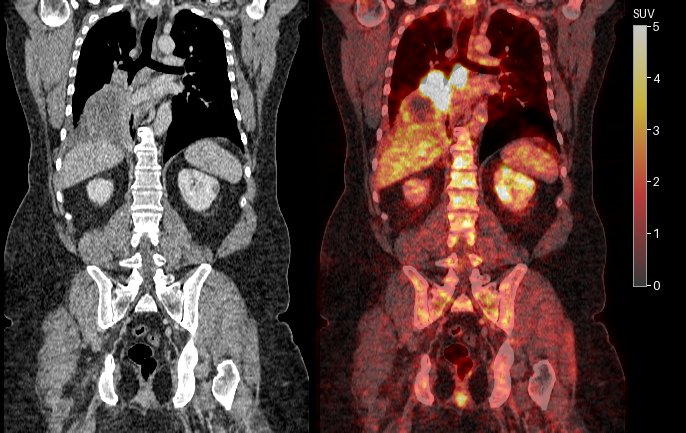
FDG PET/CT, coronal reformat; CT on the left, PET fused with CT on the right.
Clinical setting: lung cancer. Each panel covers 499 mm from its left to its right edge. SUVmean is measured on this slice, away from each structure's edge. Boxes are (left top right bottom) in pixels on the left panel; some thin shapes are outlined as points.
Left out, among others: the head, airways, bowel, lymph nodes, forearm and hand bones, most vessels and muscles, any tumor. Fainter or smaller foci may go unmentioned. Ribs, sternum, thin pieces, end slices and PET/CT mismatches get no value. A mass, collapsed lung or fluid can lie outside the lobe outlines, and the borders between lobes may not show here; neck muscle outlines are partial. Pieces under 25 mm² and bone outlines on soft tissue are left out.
The plane lies in the back part of the trunk.
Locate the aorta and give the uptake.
At (154 103 171 136) and (157 36 174 53); SUVmean about 1.9, below the liver.
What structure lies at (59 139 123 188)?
Liver, SUVmean about 2.8.
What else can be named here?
Left gluteus minimus: (204 347 207 350)
Left ribs: (191 9 203 14) and (214 19 221 23) and (223 30 229 36) and (225 43 231 50) and (227 56 232 65) and (229 73 234 80) and (230 90 236 98) and (235 111 240 119) and (241 133 246 143) and (246 167 249 175) and (241 199 245 205)
Right middle lobe: (72 84 100 113)
Left upper lobe: (171 11 229 87); SUVmean about 0.6, well below the liver
Pulmonary artery: (165 56 182 66) and (116 77 123 80); SUVmean about 2.4, similar to the liver
Vertebrae (parts of 10 levels): (146 0 158 3) and (141 127 146 130) and (135 133 155 149) and (135 152 160 168) and (131 171 160 188) and (131 191 162 209) and (132 212 160 231) and (131 232 140 245) and (147 232 157 245) and (119 253 140 267) and (154 253 165 265) and (126 268 141 284) and (154 268 173 284); SUVmean about 3.4
Right gluteus medius: (66 270 96 331); SUVmean about 0.8
Left ilium: (180 262 210 335); SUVmean about 2.2
Left psoas: (162 201 187 260); SUVmean about 1.1
Left humerus: (246 0 265 18); SUVmean about 1.0
Left femur: (212 360 238 410); SUVmean about 0.8
Right ilium: (87 266 112 329); SUVmean about 2.3
Left atrium: (141 81 163 96)
Right kidney: (86 178 112 203); SUVmean about 2.4, similar to the liver
Spleen: (183 139 241 183); SUVmean about 2.1, below the liver
Right ribs: (108 6 121 12) and (89 15 97 21) and (82 26 87 33) and (76 37 81 46) and (72 51 79 59) and (69 67 75 76) and (68 84 73 95) and (65 105 70 115) and (61 129 64 140) and (56 157 60 170) and (56 191 61 200) and (65 214 70 218)
Right gluteus maximus: (39 307 75 432); SUVmean about 0.7
Right clavicle: (88 0 98 3)
Left lower lobe: (163 82 242 160); SUVmean about 0.4, well below the liver
Left gluteus medius: (200 272 253 357); SUVmean about 1.1
Right humerus: (40 0 68 25); SUVmean about 0.8
Right scapula: (71 0 76 8)
Sacrum: (155 283 183 321) and (112 283 137 321) and (135 294 156 310); SUVmean about 2.4
Left clavicle: (210 0 218 3)
Left hip bone: (173 339 197 408); SUVmean about 1.7
Left kidney: (177 169 218 211); SUVmean about 3.5, above the liver
Right psoas: (107 197 129 254); SUVmean about 1.1
Right upper lobe: (75 11 134 89); SUVmean about 0.6, well below the liver
Right hip bone: (98 354 117 404); SUVmean about 1.7
Increased uptake in or close to the left kidney lies at (180 186 192 200), (186 167 192 175) and (200 178 216 188); highest among them: peak over SUV 5, where the scale ends.
Increased uptake in the chest, right of the midline covers (104 64 150 111) (peak over SUV 5, where the scale ends).
Further areas of uptake in the abdomen or pelvis: (143 397 148 400); peak SUV 4.6 in this picture.